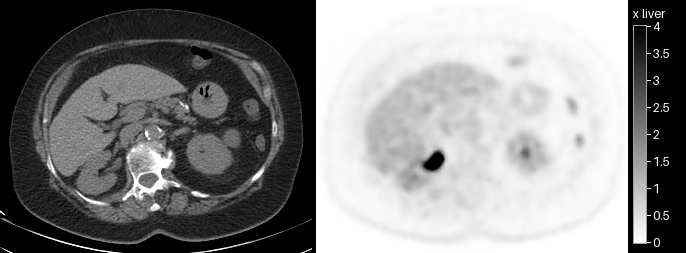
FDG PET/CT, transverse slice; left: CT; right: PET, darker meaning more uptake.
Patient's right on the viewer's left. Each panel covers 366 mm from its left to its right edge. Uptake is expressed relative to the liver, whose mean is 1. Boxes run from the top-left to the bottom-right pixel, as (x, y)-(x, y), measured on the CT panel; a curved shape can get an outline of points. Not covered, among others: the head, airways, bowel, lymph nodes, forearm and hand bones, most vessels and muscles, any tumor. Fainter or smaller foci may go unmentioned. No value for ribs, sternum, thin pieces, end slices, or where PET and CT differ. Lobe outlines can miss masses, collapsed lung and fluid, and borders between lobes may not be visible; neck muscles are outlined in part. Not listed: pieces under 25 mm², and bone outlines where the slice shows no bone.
Abdomen.
Outlined structures:
Left kidney: (186, 133)-(231, 173); mean uptake 1.2 times the liver's
Right kidney: (76, 151)-(116, 194); mean uptake 1.3 times the liver's
Liver: (49, 64)-(184, 176); here 1.0 times the whole liver's mean
Pancreas: outline (166, 97) (176, 97) (187, 109) (185, 114) (194, 118) (194, 123) (184, 122) (177, 118) (169, 105) (152, 104) (153, 101) and (122, 103)-(146, 121)
Stomach: (191, 82)-(228, 117); mean uptake 0.6 times the liver's
Aorta: (144, 123)-(162, 139); mean uptake 0.8 times the liver's
Inferior vena cava: (120, 124)-(135, 141)
Portal and splenic vein: (156, 105)-(169, 113)
Left deep back muscles: (161, 191)-(206, 213); mean uptake 0.3 times the liver's
Right deep back muscles: (100, 201)-(148, 221); mean uptake 0.4 times the liver's
Vertebrae (parts of two levels): (123, 146)-(179, 199) and (151, 204)-(158, 210); mean uptake 0.6 times the liver's
Right ribs: (47, 158)-(54, 174) and (77, 192)-(104, 205)
Left ribs: (272, 122)-(276, 135) and (252, 168)-(263, 181) and (191, 192)-(207, 196)
Increased uptake in or close to the left kidney lies at (206, 149)-(212, 157); peak uptake 2.5 times the liver's mean. Increased uptake in or close to the right kidney lies at (105, 150)-(128, 171); peak over 4 x liver, where the scale ends.